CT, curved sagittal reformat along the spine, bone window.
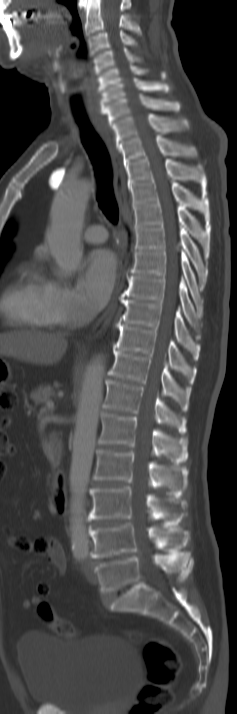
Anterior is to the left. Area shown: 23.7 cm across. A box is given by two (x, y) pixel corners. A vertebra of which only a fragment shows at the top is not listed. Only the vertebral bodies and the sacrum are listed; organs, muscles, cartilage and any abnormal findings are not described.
The C2 vertebra is at (84, 0)-(102, 35) (only partly shown). C3: (89, 33)-(107, 50). The C4 vertebra is at (95, 53)-(113, 69). The C5 vertebra is at (99, 69)-(119, 85). The C6 vertebra is at (103, 84)-(122, 100). C7: (102, 99)-(127, 118). The T1 vertebra is at (115, 118)-(134, 137). T2: (120, 139)-(141, 158). T3 at (127, 159)-(150, 180). T4: (129, 183)-(157, 203). The T5 vertebra is at (135, 204)-(161, 224). T6 at (137, 228)-(164, 248). T7: (134, 252)-(166, 275). T8 at (128, 278)-(164, 299). The T9 vertebra is at (124, 303)-(161, 326). T10 at (119, 327)-(155, 353). T11: (112, 354)-(149, 380). The T12 vertebra is at (105, 382)-(141, 412). The L1 vertebra is at (100, 414)-(136, 443). L2: (95, 450)-(133, 479). L3: (90, 488)-(131, 518). L4: (93, 524)-(136, 557). L5: (97, 558)-(138, 590). The sacrum and coccyx are at (109, 582)-(211, 695).